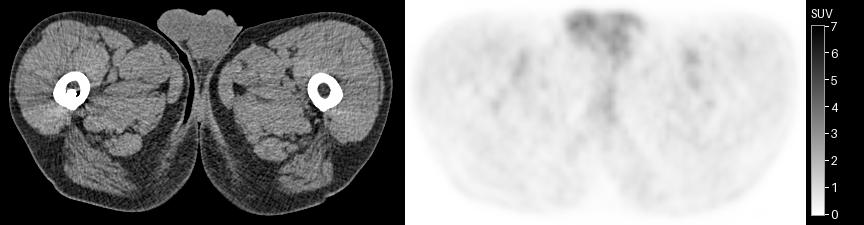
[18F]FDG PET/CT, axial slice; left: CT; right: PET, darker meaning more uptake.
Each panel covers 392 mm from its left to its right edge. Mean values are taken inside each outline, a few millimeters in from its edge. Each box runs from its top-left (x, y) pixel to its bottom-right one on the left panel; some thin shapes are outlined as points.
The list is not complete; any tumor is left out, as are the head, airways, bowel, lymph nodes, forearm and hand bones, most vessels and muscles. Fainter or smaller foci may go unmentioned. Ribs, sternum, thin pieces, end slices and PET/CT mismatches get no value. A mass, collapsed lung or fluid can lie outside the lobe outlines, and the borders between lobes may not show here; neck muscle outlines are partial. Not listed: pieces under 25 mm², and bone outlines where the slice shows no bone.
Upper thighs.
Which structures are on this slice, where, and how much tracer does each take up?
Left gluteus maximus, (288, 145) to (324, 185), SUVmean about 0.6. Right gluteus maximus (68, 139) to (123, 187): SUVmean about 0.6. The left femur is at (307, 72) to (342, 111), SUVmean about 0.6. Right femur, (53, 71) to (89, 109), SUVmean about 0.6.